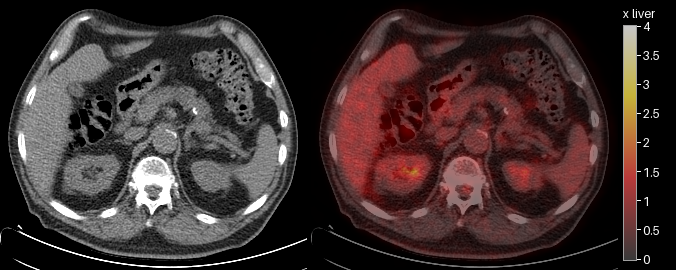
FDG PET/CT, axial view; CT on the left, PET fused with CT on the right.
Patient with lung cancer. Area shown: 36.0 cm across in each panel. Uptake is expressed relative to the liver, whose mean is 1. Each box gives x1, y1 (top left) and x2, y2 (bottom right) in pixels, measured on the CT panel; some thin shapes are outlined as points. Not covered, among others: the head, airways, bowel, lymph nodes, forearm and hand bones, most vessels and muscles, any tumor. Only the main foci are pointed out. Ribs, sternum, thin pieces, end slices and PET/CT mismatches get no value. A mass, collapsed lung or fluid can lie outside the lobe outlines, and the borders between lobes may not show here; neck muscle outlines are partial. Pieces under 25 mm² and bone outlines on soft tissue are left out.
Abdominal level.
Left adrenal gland: x1=184 y1=135 x2=193 y2=149. Right adrenal gland at x1=117 y1=139 x2=131 y2=144. Gallbladder: x1=66 y1=83 x2=83 y2=97. The left kidney is at x1=191 y1=161 x2=229 y2=192, mean uptake 1.0 times the liver's. The right kidney is at x1=63 y1=154 x2=119 y2=194, mean uptake 1.0 times the liver's. The liver is at x1=25 y1=44 x2=110 y2=192 and x1=112 y1=42 x2=149 y2=55, mean uptake on this slice 1.0 times the whole liver's mean. The pancreas is at outline 163,86 193,88 195,96 204,99 210,107 212,126 218,129 220,127 220,130 213,129 207,135 217,137 208,137 195,130 193,121 196,109 186,107 174,98 158,106 139,108 147,94 and x1=223 y1=131 x2=236 y2=143, mean uptake 0.6 times the liver's. Spleen, x1=227 y1=125 x2=277 y2=198, mean uptake 0.7 times the liver's. Stomach x1=118 y1=59 x2=166 y2=98: mean uptake 0.7 times the liver's. Aorta, x1=153 y1=129 x2=176 y2=152, mean uptake 0.7 times the liver's. The inferior vena cava is at x1=123 y1=127 x2=146 y2=139. Portal and splenic vein: x1=138 y1=106 x2=157 y2=120 and x1=213 y1=138 x2=235 y2=149. The left deep back muscles are at x1=156 y1=208 x2=218 y2=241, mean uptake 0.4 times the liver's. Right deep back muscles, x1=93 y1=207 x2=145 y2=236, mean uptake 0.3 times the liver's. Vertebrae (parts of two levels) x1=133 y1=157 x2=173 y2=208 and x1=137 y1=198 x2=168 y2=213: mean uptake 0.6 times the liver's. Right ribs: x1=26 y1=86 x2=35 y2=104 and x1=19 y1=132 x2=24 y2=158 and x1=51 y1=201 x2=83 y2=219 and x1=101 y1=208 x2=117 y2=216. Left ribs: x1=266 y1=77 x2=273 y2=86 and x1=281 y1=111 x2=286 y2=126 and x1=279 y1=145 x2=285 y2=163 and x1=244 y1=195 x2=266 y2=213 and x1=197 y1=215 x2=217 y2=222.
Increased uptake in or close to the right kidney lies at x1=100 y1=169 x2=105 y2=173; peak uptake 2.4 times the liver's mean.